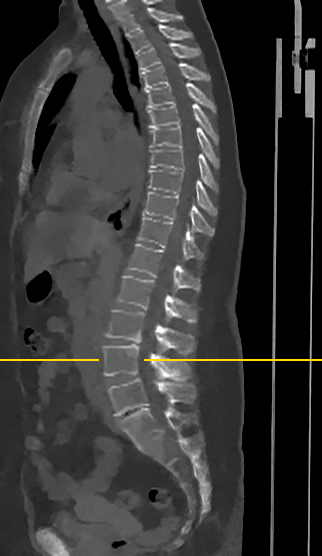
The yellow line on this side view shows where the following axial slice lies.
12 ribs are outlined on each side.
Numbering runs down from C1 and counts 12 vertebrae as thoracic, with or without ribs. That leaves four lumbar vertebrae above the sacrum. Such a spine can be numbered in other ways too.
Level: L3.
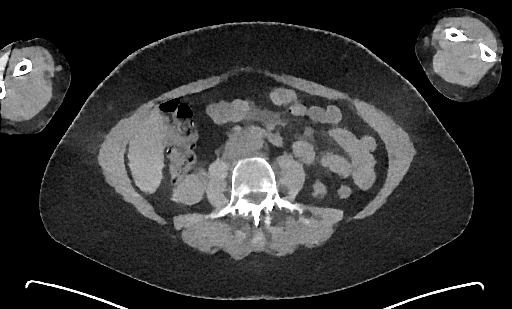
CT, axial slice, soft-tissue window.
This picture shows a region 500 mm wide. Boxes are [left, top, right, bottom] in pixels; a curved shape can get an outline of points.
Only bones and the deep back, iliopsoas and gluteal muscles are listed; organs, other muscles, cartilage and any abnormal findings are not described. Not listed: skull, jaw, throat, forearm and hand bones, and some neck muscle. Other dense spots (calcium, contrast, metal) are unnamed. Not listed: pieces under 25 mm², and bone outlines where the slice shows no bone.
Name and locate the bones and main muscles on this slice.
| Structure | Location |
|---|---|
| L3 | outline 245,159 261,159 271,167 275,190 283,202 275,201 272,209 264,207 261,210 258,238 252,211 248,207 243,212 235,207 223,215 213,216 230,203 233,168 |
| left paraspinal muscles | [264, 212, 330, 253] |
| right paraspinal muscles | [186, 219, 253, 256] |
| left psoas muscle | [278, 155, 303, 196] |
| right psoas muscle | [208, 160, 227, 204] |